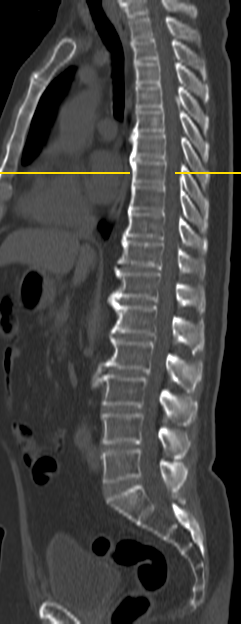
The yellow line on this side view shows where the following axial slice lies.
The line crosses the T8 vertebral body.
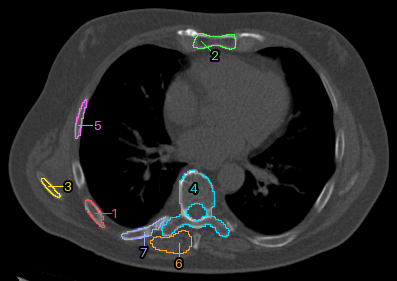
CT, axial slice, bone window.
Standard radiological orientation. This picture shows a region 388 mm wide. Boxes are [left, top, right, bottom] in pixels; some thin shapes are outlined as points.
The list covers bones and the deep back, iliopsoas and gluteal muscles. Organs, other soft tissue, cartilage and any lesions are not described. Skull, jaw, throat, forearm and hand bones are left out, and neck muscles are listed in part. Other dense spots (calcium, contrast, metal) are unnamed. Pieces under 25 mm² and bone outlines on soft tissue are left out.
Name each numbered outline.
1: right 7th rib
2: sternum
3: right scapula
4: T8 vertebra
5: right 5th rib
6: right deep back muscles
7: right 8th rib
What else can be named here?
Part of T7: [193, 233, 200, 247]
Left 5th rib: [321, 74, 337, 112]
Left 6th rib: [335, 131, 343, 161]
Left 7th rib: [315, 182, 332, 212]
Left 8th rib: [247, 233, 295, 246]
Right 6th rib: [73, 162, 84, 189]
Left deep back muscles: [202, 231, 243, 252]